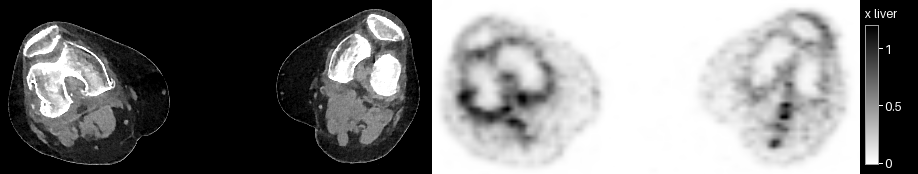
18F-FDG PET/CT, axial view; left: CT; right: PET, darker meaning more uptake.
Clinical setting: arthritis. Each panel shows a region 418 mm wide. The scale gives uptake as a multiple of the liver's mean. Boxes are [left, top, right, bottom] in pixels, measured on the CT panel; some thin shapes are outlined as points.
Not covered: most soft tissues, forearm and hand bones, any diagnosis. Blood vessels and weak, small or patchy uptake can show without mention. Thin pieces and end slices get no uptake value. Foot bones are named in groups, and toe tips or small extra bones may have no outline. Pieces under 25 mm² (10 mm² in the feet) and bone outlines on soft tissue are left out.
At or near the knees.
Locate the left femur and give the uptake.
At [328, 33, 372, 82] and [370, 52, 400, 97]; about 0.2 x liver.
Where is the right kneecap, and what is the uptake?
At [23, 26, 60, 56]; about 0.2 x liver.
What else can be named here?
Left kneecap: [368, 14, 403, 39]; about 0.4 x liver
Right femur: [27, 41, 114, 117]; about 0.2 x liver outside the focus
A focus of increased uptake lies at the edge of the right femur, at [26, 89, 80, 122]; peak above the display maximum of 1.2 x liver. Focal uptake in the right knee region, next to the right femur, at [81, 92, 112, 106]: peak above the display maximum of 1.2 x liver. A blood vessel, other physiologic uptake, inflammation or a lesion can look like this.